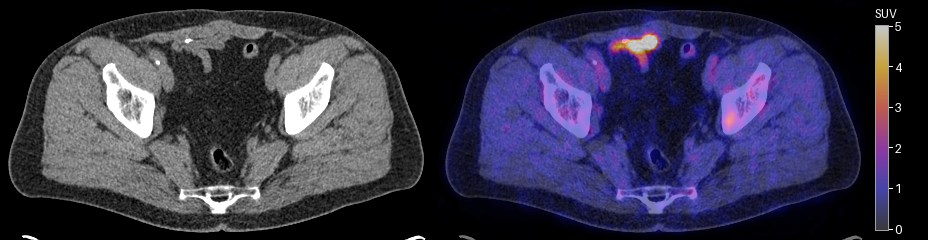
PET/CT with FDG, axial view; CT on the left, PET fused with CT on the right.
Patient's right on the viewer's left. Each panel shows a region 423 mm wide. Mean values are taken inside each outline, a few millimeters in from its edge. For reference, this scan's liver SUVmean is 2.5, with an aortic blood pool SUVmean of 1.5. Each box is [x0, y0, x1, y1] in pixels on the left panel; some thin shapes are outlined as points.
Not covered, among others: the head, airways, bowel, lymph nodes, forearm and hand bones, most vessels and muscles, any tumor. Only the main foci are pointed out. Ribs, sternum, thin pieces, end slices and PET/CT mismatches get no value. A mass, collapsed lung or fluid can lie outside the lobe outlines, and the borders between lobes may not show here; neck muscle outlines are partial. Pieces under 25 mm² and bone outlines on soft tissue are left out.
The slice passes through the pelvis.
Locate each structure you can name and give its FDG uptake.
On this slice:
- Left external iliac artery: [269, 54, 280, 67]
- Right external iliac artery: [149, 49, 165, 64]
- Left external iliac vein: [264, 66, 276, 90]
- Right external iliac vein: [160, 65, 174, 90]
- Left gluteus maximus: [261, 148, 388, 209]; mean SUV 0.7
- Right gluteus maximus: [46, 143, 179, 209]; mean SUV 0.7
- Left gluteus medius: [298, 65, 388, 155]; mean SUV 1.0
- Right gluteus medius: [46, 73, 109, 152]; mean SUV 1.0
- Left gluteus minimus: outline 347,63 356,65 351,79 351,101 328,124 314,128 315,122 334,99 338,74; mean SUV 1.0
- Right gluteus minimus: outline 81,66 91,69 103,105 128,133 113,132 84,107 78,92; mean SUV 1.1
- Left iliopsoas muscle: [277, 39, 343, 90]; mean SUV 1.0
- Right iliopsoas muscle: [92, 42, 157, 90]; mean SUV 0.9
- Left iliac bone: [284, 63, 333, 133]; mean SUV 1.7
- Right iliac bone: [103, 63, 154, 136]; mean SUV 1.3
- Sacrum: [180, 185, 259, 213]; mean SUV 0.9
Further areas of uptake in the abdomen or pelvis: [189, 35, 219, 52]; peak above the display maximum of SUV 5.